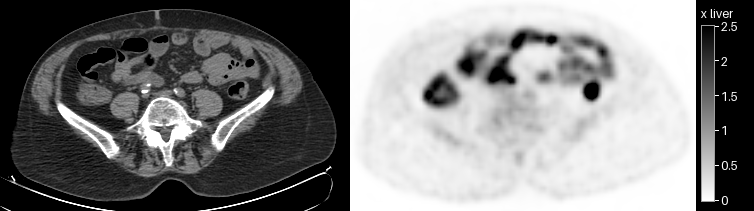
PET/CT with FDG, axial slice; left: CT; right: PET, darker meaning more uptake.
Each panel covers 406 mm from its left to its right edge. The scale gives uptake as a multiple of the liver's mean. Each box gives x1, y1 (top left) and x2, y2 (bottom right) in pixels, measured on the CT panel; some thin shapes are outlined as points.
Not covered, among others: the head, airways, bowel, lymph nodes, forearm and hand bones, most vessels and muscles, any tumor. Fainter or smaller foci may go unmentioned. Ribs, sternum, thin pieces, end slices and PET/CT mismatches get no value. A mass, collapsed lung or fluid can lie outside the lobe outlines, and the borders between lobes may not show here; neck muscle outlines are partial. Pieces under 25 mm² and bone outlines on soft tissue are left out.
Lower abdomen, at the iliac crests.
Structures:
Left common iliac artery: x1=173 y1=87 x2=184 y2=96
Right iliac artery: x1=140 y1=83 x2=150 y2=92
Left common iliac vein: x1=156 y1=89 x2=171 y2=96
Right common iliac vein: x1=142 y1=93 x2=148 y2=98
Left deep back muscles: x1=175 y1=143 x2=211 y2=172; mean uptake 0.3 times the liver's
Right deep back muscles: x1=120 y1=144 x2=162 y2=175; mean uptake 0.3 times the liver's
Left gluteus medius: x1=235 y1=118 x2=256 y2=134
Right gluteus medius: x1=74 y1=131 x2=93 y2=144
Left psoas: x1=193 y1=90 x2=220 y2=116; mean uptake 0.3 times the liver's
Right psoas: x1=111 y1=93 x2=138 y2=119; mean uptake 0.3 times the liver's
Left ilium: outline 269,89 273,93 268,101 240,121 224,145 217,147 212,137 220,123; mean uptake 0.5 times the liver's
Right ilium: outline 59,106 107,133 117,151 108,157 91,137 65,119 58,109; mean uptake 0.6 times the liver's
Vertebra: x1=127 y1=98 x2=201 y2=133 and outline 176,129 187,134 173,140 170,150 172,161 166,165 160,147 149,144 147,134 149,131 155,132 166,143 172,131; mean uptake 0.7 times the liver's
There is also increased uptake at x1=75 y1=78 x2=95 y2=104, x1=234 y1=82 x2=248 y2=99, x1=110 y1=55 x2=124 y2=73, x1=161 y1=32 x2=176 y2=48 and x1=195 y1=36 x2=206 y2=43 (brightest of these: peak above 2.5 times the liver's mean, the top of the scale), outside the named organs. Uptake is also increased at x1=138 y1=57 x2=164 y2=83 (peak above 2.5 times the liver's mean, the top of the scale).